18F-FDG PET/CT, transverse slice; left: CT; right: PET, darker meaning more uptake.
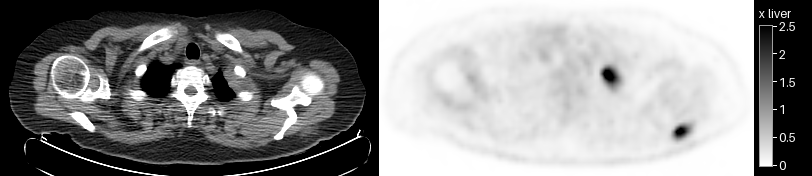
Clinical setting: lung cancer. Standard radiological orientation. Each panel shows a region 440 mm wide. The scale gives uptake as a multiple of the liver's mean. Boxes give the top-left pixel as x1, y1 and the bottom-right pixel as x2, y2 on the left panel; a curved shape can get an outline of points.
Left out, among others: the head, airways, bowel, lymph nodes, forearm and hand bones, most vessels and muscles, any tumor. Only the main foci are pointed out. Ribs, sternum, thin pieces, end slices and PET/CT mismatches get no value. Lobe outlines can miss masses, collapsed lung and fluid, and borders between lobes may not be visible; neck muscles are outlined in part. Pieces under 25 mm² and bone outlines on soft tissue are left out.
The slice passes through the thoracic inlet.
Left upper lobe at x1=213 y1=72 x2=235 y2=101. Right upper lobe: x1=141 y1=62 x2=177 y2=97. Left deep back muscles, x1=195 y1=104 x2=214 y2=128, mean uptake 0.3 times the liver's. Right deep back muscles, x1=163 y1=100 x2=185 y2=124, mean uptake 0.3 times the liver's. Left clavicle at x1=218 y1=34 x2=241 y2=51. Right clavicle at x1=141 y1=29 x2=172 y2=49. Left humerus: x1=297 y1=73 x2=323 y2=98. Right humerus, x1=52 y1=55 x2=89 y2=98, mean uptake 0.2 times the liver's. Left scapula, outline 295,86 311,100 306,105 298,104 294,108 295,122 280,138 276,138 287,114 273,105 272,100 287,96, mean uptake 0.4 times the liver's. Right scapula, x1=78 y1=76 x2=110 y2=101 and x1=71 y1=112 x2=93 y2=130, mean uptake 0.4 times the liver's. Vertebrae (parts of three levels): x1=177 y1=67 x2=203 y2=78 and outline 189,78 200,78 206,96 194,109 190,126 185,105 172,96 178,83 and x1=209 y1=109 x2=214 y2=114. Right ribs at x1=136 y1=65 x2=145 y2=76 and x1=172 y1=77 x2=176 y2=86 and x1=131 y1=91 x2=146 y2=99. Left ribs: x1=234 y1=67 x2=244 y2=76 and x1=203 y1=75 x2=210 y2=83 and x1=238 y1=92 x2=251 y2=100.
A focus of increased uptake lies in the lower neck or upper chest, left of the midline, next to the left upper lobe and a left rib, at x1=222 y1=67 x2=239 y2=85; peak over 2.5 x liver, where the scale ends. A focus of increased uptake lies at the level of the lower neck or upper chest, 13 cm left of the midline, at x1=295 y1=126 x2=309 y2=137; peak over 2.5 x liver, where the scale ends.